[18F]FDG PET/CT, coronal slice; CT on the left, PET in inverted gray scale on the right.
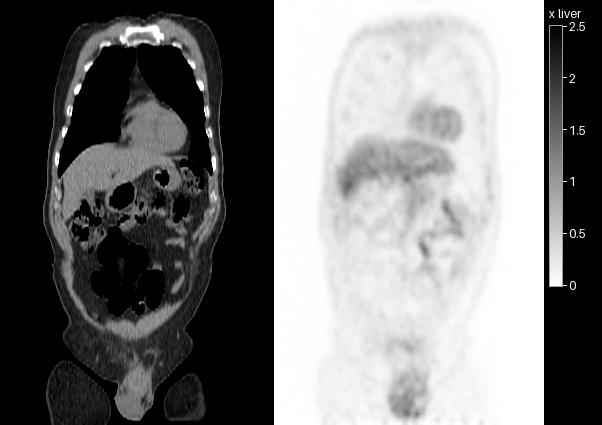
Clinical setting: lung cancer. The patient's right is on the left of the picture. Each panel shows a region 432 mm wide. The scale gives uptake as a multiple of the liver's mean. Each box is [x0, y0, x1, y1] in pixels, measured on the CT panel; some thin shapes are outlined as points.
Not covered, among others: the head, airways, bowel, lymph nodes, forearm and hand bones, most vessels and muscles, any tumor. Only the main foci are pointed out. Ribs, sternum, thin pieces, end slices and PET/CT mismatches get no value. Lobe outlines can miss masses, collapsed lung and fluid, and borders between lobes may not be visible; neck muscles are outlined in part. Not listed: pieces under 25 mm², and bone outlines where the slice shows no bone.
The plane lies in the front part of the trunk.
The gallbladder is at [83, 187, 94, 199]. Liver [62, 144, 172, 221]: here 0.9 times the whole liver's mean. Left lower lobe at [197, 159, 211, 171] and [189, 150, 194, 158]. Right lower lobe outline 89,137 96,137 96,140 101,141 101,143 90,143 84,149 80,149 59,174 60,153 64,144 67,144 68,141 88,141: mean uptake 0.4 times the liver's. Right middle lobe [65, 94, 125, 143]: mean uptake 0.2 times the liver's. Left upper lobe, [138, 44, 210, 161], mean uptake 0.2 times the liver's. Right upper lobe [80, 47, 134, 99]: mean uptake 0.2 times the liver's. Stomach [105, 181, 136, 211] and [153, 166, 180, 190]: mean uptake 0.4 times the liver's. Myocardium: [155, 112, 188, 149]. Left ventricle, [161, 119, 183, 146], mean uptake 0.8 times the liver's. Right ventricle [125, 97, 166, 152]: mean uptake 0.6 times the liver's. Sternum at [124, 25, 159, 46]. Right ribs at [100, 41, 107, 46] and [85, 62, 91, 71] and [75, 84, 79, 93] and [67, 106, 71, 115] and [62, 128, 66, 136] and [56, 153, 58, 165]. Left ribs at [174, 44, 181, 49] and [188, 59, 194, 68] and [197, 81, 202, 90] and [204, 106, 208, 118] and [206, 128, 211, 136] and [211, 156, 215, 171].